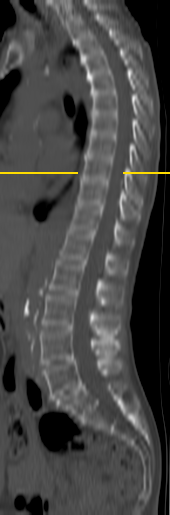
Sagittal CT along the spine; the yellow line, broken over the vertebra, marks the level of the next picture.
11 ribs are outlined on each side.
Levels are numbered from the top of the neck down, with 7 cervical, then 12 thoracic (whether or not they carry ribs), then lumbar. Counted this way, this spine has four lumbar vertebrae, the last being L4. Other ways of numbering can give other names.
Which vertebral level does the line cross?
The line crosses the T9 vertebral body.
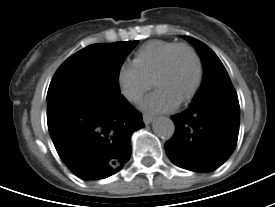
Axial CT, soft-tissue window.
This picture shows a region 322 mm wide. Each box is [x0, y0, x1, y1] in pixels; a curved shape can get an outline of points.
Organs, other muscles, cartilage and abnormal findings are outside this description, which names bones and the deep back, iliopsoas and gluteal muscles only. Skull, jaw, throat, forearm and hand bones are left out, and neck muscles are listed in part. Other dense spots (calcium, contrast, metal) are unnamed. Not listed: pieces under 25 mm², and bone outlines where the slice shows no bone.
Part of T8: [146, 173, 152, 183]. T9 vertebra at [124, 132, 172, 180]. Left 5th rib at [218, 55, 232, 76]. The left 6th rib is at [238, 91, 243, 108]. Left 7th rib: [237, 127, 242, 148]. Left 8th rib: [212, 163, 229, 176]. Left 9th rib: [168, 164, 190, 175]. The right 5th rib is at [41, 80, 49, 98]. Right 6th rib at [41, 113, 46, 132]. The right 7th rib is at [49, 142, 59, 163]. Right 8th rib at [70, 175, 85, 186]. Right 9th rib at [100, 169, 126, 183]. The sternum is at [128, 29, 142, 39]. Right scapula: [36, 141, 46, 152]. Left deep back muscles: [154, 175, 190, 188]. Right deep back muscles at [113, 177, 146, 190].